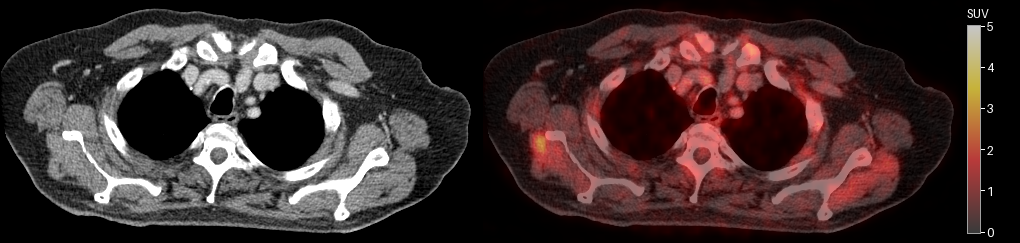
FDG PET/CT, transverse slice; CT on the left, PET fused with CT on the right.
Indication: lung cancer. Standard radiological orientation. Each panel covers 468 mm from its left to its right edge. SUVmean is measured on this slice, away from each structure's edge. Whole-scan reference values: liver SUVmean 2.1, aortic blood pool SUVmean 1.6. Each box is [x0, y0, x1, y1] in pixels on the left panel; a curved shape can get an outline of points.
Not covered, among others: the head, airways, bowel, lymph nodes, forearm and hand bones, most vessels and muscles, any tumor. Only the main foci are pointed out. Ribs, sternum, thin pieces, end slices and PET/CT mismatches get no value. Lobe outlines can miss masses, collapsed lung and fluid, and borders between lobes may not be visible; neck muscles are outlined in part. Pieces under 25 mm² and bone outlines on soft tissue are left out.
Thoracic level.
[{"structure": "left upper lobe", "location": "[240, 86, 322, 168]", "uptake": "SUVmean about 0.4, well below the liver"}, {"structure": "right upper lobe", "location": "[120, 71, 208, 158]", "uptake": "SUVmean about 0.4, well below the liver"}, {"structure": "left thyroid lobe", "location": "[235, 68, 251, 91]", "uptake": "SUVmean about 0.8, well below the liver"}, {"structure": "left deep back muscles", "location": "[221, 169, 256, 198]", "uptake": "SUVmean about 0.8"}, {"structure": "right deep back muscles", "location": "[177, 166, 211, 195]", "uptake": "SUVmean about 0.8"}, {"structure": "left clavicle", "location": "[254, 43, 278, 66]", "uptake": "SUVmean about 1.7"}, {"structure": "right clavicle", "location": "[196, 40, 217, 60]", "uptake": "SUVmean about 1.5"}, {"structure": "left scapula", "location": "outline 378,147 386,152 388,161 369,168 346,195 344,207 348,214 345,218 335,217 339,196 332,190 319,189 296,202 291,200 299,189 308,185 352,176 368,153", "uptake": "SUVmean about 1.0"}, {"structure": "right scapula", "location": "outline 72,130 81,133 85,150 108,175 145,179 158,191 153,194 139,184 120,184 112,189 107,202 97,200 95,195 106,188 107,181 89,160 81,144 63,137 64,131"}, {"structure": "sternum", "location": "[210, 33, 231, 51] and [239, 40, 256, 53]"}, {"structure": "vertebrae (parts of two levels)", "location": "[206, 123, 237, 141] and outline 208,139 217,140 218,142 222,142 223,143 231,143 232,145 234,145 234,151 236,152 236,155 240,159 245,160 246,162 250,163 250,167 251,168 248,172 247,170 244,170 242,167 237,167 236,165 232,165 231,167 226,168 220,174 219,179 217,180 216,185 214,186 213,201 208,201 208,197 211,195 212,191 214,190 214,177 209,172 208,169 204,167 202,164 198,164 197,162 194,161 194,157 200,155 201,151 203,150 204,147 204,142", "uptake": "SUVmean about 1.3"}, {"structure": "right ribs", "location": "[161, 48, 185, 70] and [117, 68, 140, 91] and [106, 117, 125, 153] and [193, 133, 202, 145]"}, {"structure": "left ribs", "location": "[281, 62, 307, 90] and [323, 102, 339, 130] and [237, 139, 263, 165] and [284, 160, 325, 179]"}]